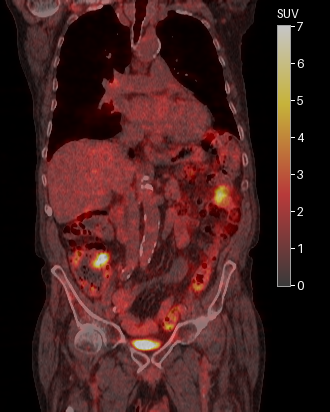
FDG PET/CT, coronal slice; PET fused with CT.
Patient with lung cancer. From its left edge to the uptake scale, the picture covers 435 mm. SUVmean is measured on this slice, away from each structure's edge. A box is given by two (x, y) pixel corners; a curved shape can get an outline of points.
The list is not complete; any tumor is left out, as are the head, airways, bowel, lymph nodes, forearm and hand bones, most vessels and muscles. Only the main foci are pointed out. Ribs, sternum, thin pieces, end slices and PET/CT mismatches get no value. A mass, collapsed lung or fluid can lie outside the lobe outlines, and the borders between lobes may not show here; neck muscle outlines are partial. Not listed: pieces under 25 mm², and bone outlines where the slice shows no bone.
The plane lies in the middle of the trunk.
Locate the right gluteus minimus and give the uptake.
At (55, 279)-(67, 340); SUVmean 0.7.
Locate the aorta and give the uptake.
At (138, 174)-(159, 256) and (137, 37)-(158, 61); SUVmean 1.3.
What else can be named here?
Left ventricle: (166, 103)-(202, 136); SUVmean 1.3
Left gluteus medius: (240, 300)-(244, 308)
Left ilium, acetabulum and pubic bone: outline (226, 260) (234, 262) (235, 267) (229, 275) (220, 312) (203, 324) (193, 340) (187, 344) (177, 342) (173, 345) (164, 359) (160, 361) (159, 368) (153, 364) (151, 356) (155, 350) (170, 338) (178, 322) (208, 315) (208, 307) (218, 291) (222, 276) (222, 266); SUVmean 1.1
Right atrium: (125, 124)-(141, 138); SUVmean 1.3
Right upper lobe: (56, 6)-(129, 98); SUVmean 0.3
Liver: (46, 139)-(135, 222); SUVmean 1.6
Right lower lobe: (77, 122)-(120, 138) and (48, 148)-(54, 154); SUVmean 0.4
Right humerus: (28, 0)-(60, 16); SUVmean 0.5
Portal and splenic vein: (164, 189)-(168, 198)
Left iliopsoas: outline (218, 275) (218, 287) (205, 312) (196, 315) (188, 314) (186, 298) (190, 296) (193, 300) (199, 300) (213, 286) and (204, 337)-(223, 360); SUVmean 0.8
Right gluteus medius: (43, 316)-(50, 340) and (51, 298)-(56, 312); SUVmean 0.6
Right thyroid lobe: (124, 2)-(134, 20); SUVmean 1.2
Pulmonary artery: (111, 60)-(170, 93); SUVmean 1.2
Right iliac vein: (108, 311)-(115, 317)
Stomach: (154, 146)-(206, 166); SUVmean 1.3
Right middle lobe: (48, 94)-(119, 149); SUVmean 0.4
Pancreas: (164, 178)-(179, 199); SUVmean 1.4
Left ribs: (175, 11)-(190, 16) and (201, 21)-(209, 27) and (212, 39)-(218, 50) and (218, 56)-(223, 65) and (224, 82)-(228, 93) and (228, 103)-(235, 113) and (238, 125)-(242, 139) and (243, 154)-(247, 166) and (241, 180)-(247, 188)
Left upper lobe: (156, 11)-(237, 136); SUVmean 0.2
Left iliac artery: (178, 303)-(186, 310)
Right common iliac vein: (127, 260)-(130, 263)
Left thyroid lobe: (144, 2)-(154, 23); SUVmean 1.1
Right ribs: (87, 6)-(101, 10) and (67, 15)-(77, 23) and (58, 37)-(63, 46) and (53, 58)-(59, 66) and (53, 79)-(56, 91) and (51, 99)-(55, 109) and (46, 122)-(52, 136) and (42, 148)-(47, 158) and (42, 174)-(45, 184) and (45, 204)-(50, 214)
Left common iliac artery: (141, 257)-(149, 269)
Right common iliac artery: (138, 257)-(143, 259)
Left gluteus minimus: (226, 298)-(234, 314) and (227, 277)-(234, 289)
Urinary bladder: (131, 337)-(160, 349); peak above SUV 7, the top of the scale
Right iliopsoas: (75, 288)-(109, 317) and (77, 360)-(89, 377); SUVmean 1.0
Left atrium: (128, 97)-(176, 132); SUVmean 1.6
Right iliac artery: (120, 260)-(136, 278) and (112, 305)-(118, 312); SUVmean 1.3
Right hip bone: outline (55, 264) (62, 268) (78, 299) (94, 315) (116, 324) (127, 344) (148, 356) (148, 364) (140, 372) (137, 372) (139, 365) (132, 359) (130, 348) (127, 344) (106, 347) (94, 332) (79, 329) (67, 299) (65, 288) (51, 272) (51, 268); SUVmean 1.0
Right femur: (74, 330)-(101, 353) and (65, 406)-(72, 411); SUVmean 0.6
Left iliac or femoral vein: (180, 311)-(187, 319)
Inferior vena cava: (119, 182)-(138, 257) and outline (124, 127) (124, 132) (130, 139) (139, 139) (142, 133) (143, 136) (134, 147) (127, 150) (127, 164) (123, 168) (120, 166) (116, 156) (114, 144) (118, 141); SUVmean 1.3
Myocardium: outline (183, 96) (195, 97) (205, 105) (209, 112) (210, 123) (206, 132) (201, 138) (193, 141) (173, 141) (167, 138) (167, 135) (173, 135) (174, 137) (192, 135) (202, 123) (202, 114) (196, 106) (190, 102) (177, 104) (180, 97); SUVmean 1.1
Further areas of uptake in the abdomen or pelvis: (93, 253)-(107, 267), (215, 187)-(225, 203) and (166, 324)-(171, 329); highest among them: peak above SUV 7, the top of the scale.